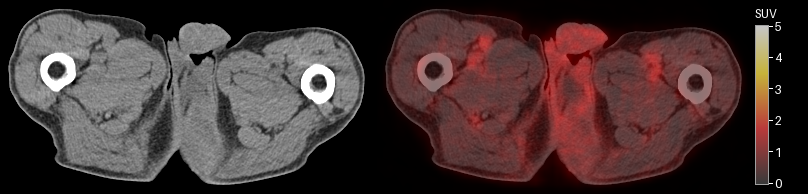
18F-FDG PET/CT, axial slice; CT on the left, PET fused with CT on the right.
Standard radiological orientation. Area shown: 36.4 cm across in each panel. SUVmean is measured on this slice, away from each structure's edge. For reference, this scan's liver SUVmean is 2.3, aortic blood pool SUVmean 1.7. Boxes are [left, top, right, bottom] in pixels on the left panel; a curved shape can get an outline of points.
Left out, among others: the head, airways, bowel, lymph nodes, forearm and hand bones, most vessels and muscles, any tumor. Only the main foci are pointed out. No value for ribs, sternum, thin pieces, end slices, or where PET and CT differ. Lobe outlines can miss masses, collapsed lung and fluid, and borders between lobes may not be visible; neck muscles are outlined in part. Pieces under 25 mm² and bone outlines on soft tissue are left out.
Level of the upper thighs, below the pelvic bones.
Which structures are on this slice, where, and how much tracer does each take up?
The left gluteus maximus is at [233, 111, 317, 169], SUVmean 0.5. Right gluteus maximus, [61, 102, 135, 167], SUVmean 0.6. Left femur [301, 64, 334, 103]: SUVmean 0.5. Right femur [40, 52, 75, 91]: SUVmean 0.5.